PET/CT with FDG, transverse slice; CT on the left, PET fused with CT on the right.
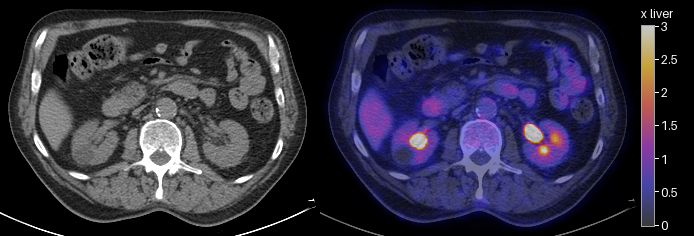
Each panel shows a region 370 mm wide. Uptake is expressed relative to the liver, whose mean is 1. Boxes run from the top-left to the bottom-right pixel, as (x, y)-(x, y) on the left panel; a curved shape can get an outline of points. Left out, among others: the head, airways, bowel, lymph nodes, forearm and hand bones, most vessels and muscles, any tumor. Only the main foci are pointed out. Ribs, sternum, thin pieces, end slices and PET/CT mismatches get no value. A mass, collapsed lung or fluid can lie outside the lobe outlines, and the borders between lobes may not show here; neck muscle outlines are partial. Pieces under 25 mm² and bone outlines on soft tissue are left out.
Abdomen.
Outlined structures:
- Left kidney: (204, 119)-(247, 166); mean uptake 1.3 times the liver's
- Right kidney: (72, 122)-(118, 163)
- Liver: (38, 89)-(72, 150); mean uptake on this slice 1.0 times the whole liver's mean
- Pancreas: (118, 82)-(145, 106); mean uptake 0.6 times the liver's
- Aorta: (156, 98)-(176, 117); mean uptake 0.7 times the liver's
- Inferior vena cava: (133, 107)-(142, 113)
- Left deep back muscles: (166, 174)-(232, 210); mean uptake 0.3 times the liver's
- Right deep back muscles: (89, 173)-(154, 207); mean uptake 0.3 times the liver's
- Left psoas: (185, 130)-(198, 160)
- Right psoas: (124, 131)-(135, 158); mean uptake 0.4 times the liver's
- Vertebra: outline (158, 119) (171, 122) (178, 129) (178, 158) (200, 171) (196, 173) (179, 168) (173, 172) (167, 168) (161, 177) (160, 197) (156, 196) (159, 180) (155, 171) (152, 168) (147, 171) (140, 164) (132, 165) (144, 158) (140, 144) (143, 126); mean uptake 0.8 times the liver's
- Right ribs: (31, 78)-(39, 92) and (34, 136)-(47, 156) and (70, 172)-(88, 179)
- Left ribs: (273, 141)-(282, 158) and (235, 176)-(251, 182)
On PET there is increased uptake at (204, 124)-(222, 142), (219, 145)-(227, 153) and (232, 135)-(238, 141), in or next to the left kidney (highest among them: peak above 3 times the liver's mean, the top of the scale). On PET there is increased uptake at (89, 133)-(107, 149), in or next to the right kidney (peak above 3 times the liver's mean, the top of the scale).